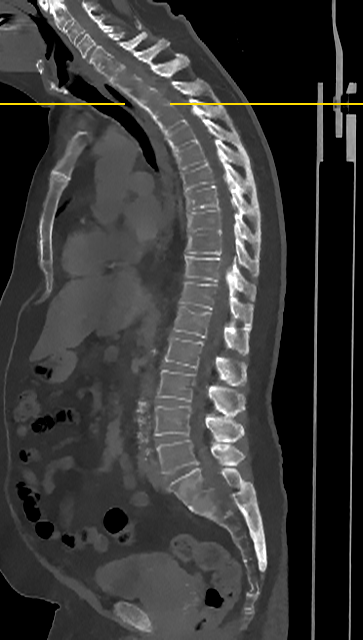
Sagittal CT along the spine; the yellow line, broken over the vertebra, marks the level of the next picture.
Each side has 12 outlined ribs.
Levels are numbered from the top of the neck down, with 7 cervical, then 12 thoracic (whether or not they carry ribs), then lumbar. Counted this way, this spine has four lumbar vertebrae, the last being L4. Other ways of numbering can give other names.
The slice is at T2.
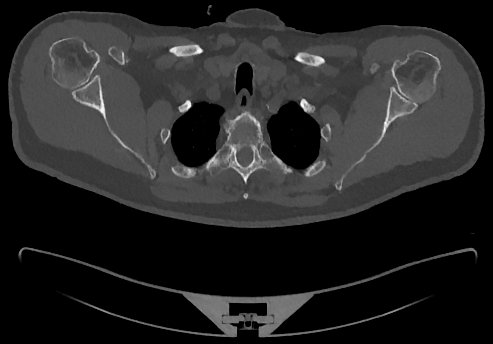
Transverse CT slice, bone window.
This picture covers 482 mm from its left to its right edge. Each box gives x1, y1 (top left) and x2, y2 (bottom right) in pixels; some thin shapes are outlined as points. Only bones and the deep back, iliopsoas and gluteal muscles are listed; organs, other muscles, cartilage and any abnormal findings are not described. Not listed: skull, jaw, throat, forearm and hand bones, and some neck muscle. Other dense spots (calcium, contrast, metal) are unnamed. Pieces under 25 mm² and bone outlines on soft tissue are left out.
The T2 vertebra is at x1=227 y1=117 x2=263 y2=145. The part of T3 is at outline 233,146 256,146 262,160 278,167 278,174 269,170 257,171 247,180 246,186 242,178 229,168 213,176 211,169 230,156. Left clavicle: x1=290 y1=52 x2=323 y2=65. Right clavicle: x1=173 y1=43 x2=207 y2=56. The left humerus is at x1=393 y1=51 x2=441 y2=102. Right humerus at x1=50 y1=37 x2=98 y2=88. The left scapula is at outline 391,86 396,86 406,98 418,101 418,108 390,124 378,147 347,175 339,190 337,183 382,136. Right scapula: outline 93,74 100,78 107,125 154,171 152,179 141,162 119,147 108,133 104,120 73,99 72,89 86,83 and x1=112 y1=48 x2=126 y2=62. Left deep back muscles: x1=250 y1=172 x2=282 y2=195. The right deep back muscles are at x1=209 y1=170 x2=240 y2=194. Right ribs at x1=178 y1=101 x2=191 y2=112 and x1=161 y1=129 x2=169 y2=142 and outline 223,146 223,154 209,168 203,171 197,169 191,177 181,177 172,171 172,167 175,166 198,169 207,164. Left ribs: x1=300 y1=99 x2=314 y2=112 and x1=321 y1=124 x2=329 y2=141 and x1=264 y1=145 x2=291 y2=172 and x1=303 y1=161 x2=325 y2=175.